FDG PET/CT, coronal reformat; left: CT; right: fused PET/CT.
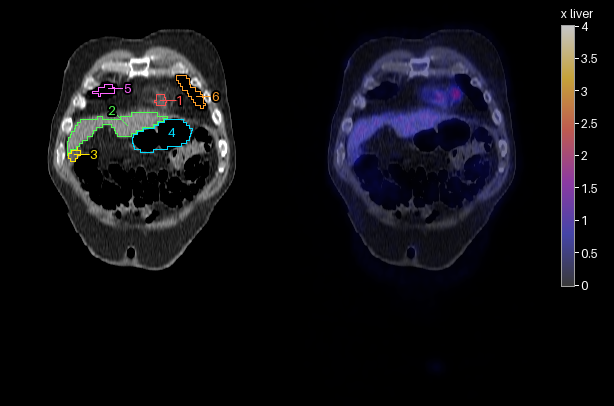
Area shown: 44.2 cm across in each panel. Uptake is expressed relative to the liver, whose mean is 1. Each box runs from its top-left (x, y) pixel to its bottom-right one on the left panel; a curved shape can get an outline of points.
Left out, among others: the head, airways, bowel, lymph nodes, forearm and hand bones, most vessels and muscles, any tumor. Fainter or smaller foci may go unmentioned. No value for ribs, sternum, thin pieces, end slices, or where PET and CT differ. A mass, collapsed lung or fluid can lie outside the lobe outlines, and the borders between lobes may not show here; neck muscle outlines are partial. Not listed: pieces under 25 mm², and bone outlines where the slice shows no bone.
The plane lies in the front part of the trunk.
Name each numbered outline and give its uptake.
1: right ventricle
2: liver, mean uptake on this slice 0.8 times the whole liver's mean
3: gallbladder
4: stomach, mean uptake 0.1 times the liver's
5: right middle lobe
6: left upper lobe
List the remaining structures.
Sternum: (129, 56) to (148, 77)
Left ribs: (194, 78) to (200, 86) and (204, 94) to (210, 102) and (212, 109) to (220, 124) and (222, 141) to (225, 143)